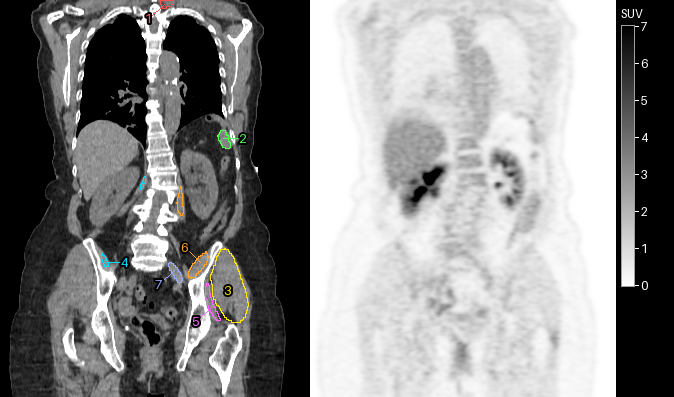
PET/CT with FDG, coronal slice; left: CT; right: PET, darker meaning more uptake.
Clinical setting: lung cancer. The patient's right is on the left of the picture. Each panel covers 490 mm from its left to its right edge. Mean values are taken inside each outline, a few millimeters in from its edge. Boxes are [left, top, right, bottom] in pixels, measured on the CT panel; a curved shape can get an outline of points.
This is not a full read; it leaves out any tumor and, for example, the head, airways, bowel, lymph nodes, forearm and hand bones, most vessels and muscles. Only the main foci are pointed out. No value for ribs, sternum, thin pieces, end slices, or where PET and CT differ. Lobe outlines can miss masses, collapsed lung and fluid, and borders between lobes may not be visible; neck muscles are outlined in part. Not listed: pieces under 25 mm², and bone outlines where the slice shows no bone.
The plane lies in the back part of the trunk.
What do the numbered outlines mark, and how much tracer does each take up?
1: left paraspinal muscles
2: spleen, mean SUV 1.7, below the liver
3: left gluteus medius, mean SUV 0.9
4: right psoas and iliacus
5: left gluteus minimus
6: left psoas and iliacus, mean SUV 0.8
7: left iliac vein
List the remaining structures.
Left kidney: [180, 149, 217, 219]; mean SUV 2.8, similar to the liver
Right kidney: [88, 165, 139, 226]; mean SUV 5.1, above the liver
Liver: [76, 119, 137, 199]; mean SUV 2.6
Lower lobe of the left lung: [178, 58, 222, 129]; mean SUV 0.7, well below the liver
Lower lobe of the right lung: [76, 60, 146, 145]; mean SUV 0.9, well below the liver
Upper lobe of the left lung: [163, 16, 217, 60]; mean SUV 0.5, well below the liver
Upper lobe of the right lung: [83, 14, 145, 82]; mean SUV 0.5, well below the liver
Aorta: [160, 51, 179, 133]; mean SUV 2.0, below the liver
Portal or splenic vein: [199, 141, 204, 143]
Right paraspinal muscles: [132, 0, 148, 8]; mean SUV 1.1
Right gluteus maximus: [49, 290, 65, 335] and [69, 383, 76, 392]; mean SUV 0.9
Right gluteus medius: [59, 242, 91, 310]; mean SUV 0.9
Left iliac bone, acetabulum and ischium: outline 215,242 220,242 221,247 204,276 202,286 204,303 209,316 209,326 206,333 190,351 183,370 177,370 176,365 185,345 192,308 188,283 191,279 198,278 205,270 210,261 210,253; mean SUV 1.1
Right iliac bone, acetabulum and ischium: outline 84,239 91,239 101,268 111,274 112,284 106,300 106,310 111,323 114,349 122,364 122,370 116,370 105,359 101,352 100,339 91,327 93,311 97,306 97,279 91,258 82,243; mean SUV 1.2
Sacrum: [134, 263, 161, 271]
Right clavicle: [66, 5, 82, 15]; mean SUV 1.1
Left femur: [209, 325, 240, 394]; mean SUV 0.6
Right femur: [63, 328, 76, 361]
Left scapula: outline 243,19 246,19 247,21 249,21 250,23 250,29 248,30 245,36 243,37 239,45 237,46 237,48 236,49 236,57 237,58 237,62 236,63 236,76 235,77 235,80 234,81 234,83 232,86 232,90 231,91 232,93 232,110 230,112 230,113 229,113 228,111 228,109 229,108 229,105 231,103 231,100 232,99 232,95 231,94 231,88 232,87 232,84 234,80 234,77 235,76 235,49 233,46 233,44 231,43 230,40 228,38 227,38 227,35 229,35 230,37 232,37 232,38 234,39 235,37 236,37 237,35 239,34 241,30 243,29 243,23 242,22; mean SUV 1.0
Right scapula: outline 77,28 78,32 70,40 68,46 69,92 68,104 66,104 63,96 63,77 68,60 66,35 and [48, 11, 62, 22]; mean SUV 1.0
Vertebrae (parts of 17 levels): [151, 0, 156, 1] and [149, 4, 159, 13] and [133, 7, 152, 20] and [155, 7, 173, 20] and [143, 21, 162, 38] and [146, 37, 161, 52] and [146, 51, 159, 66] and [148, 65, 156, 76] and [147, 100, 156, 103] and [146, 105, 159, 118] and [146, 119, 164, 134] and [146, 135, 168, 152] and [147, 153, 174, 171] and [150, 172, 177, 189] and [146, 190, 153, 198] and [167, 191, 174, 203] and [133, 200, 150, 215] and [158, 204, 176, 220] and [133, 216, 143, 231] and [157, 221, 166, 234] and [139, 234, 157, 240] and [131, 241, 167, 261]; mean SUV 2.0
Right ribs: outline 118,7 125,7 126,9 129,9 129,11 121,11 120,13 117,13 116,15 108,18 101,24 102,19 109,12 117,9 and [138, 21, 142, 27] and [87, 28, 93, 38] and [141, 32, 145, 38] and [81, 40, 87, 50] and [79, 56, 84, 66] and [77, 72, 83, 82] and [76, 91, 81, 101] and [76, 111, 79, 124] and [72, 137, 75, 148] and [72, 165, 75, 175] and [78, 190, 80, 196]
Left ribs: [174, 9, 203, 20] and [164, 21, 168, 27] and [208, 26, 214, 32] and [163, 32, 164, 38] and [215, 39, 220, 46] and [219, 54, 223, 62] and [219, 69, 224, 76] and [220, 84, 225, 94] and [222, 105, 226, 117] and [230, 130, 234, 143] and [236, 158, 239, 168] and [234, 186, 236, 192]
On PET there is increased uptake at [185, 155, 204, 166], [196, 197, 201, 205] and [197, 172, 206, 176], in or next to the left kidney (highest among them: SUV up to 5.9 here). Increased uptake in or close to the right kidney lies at [94, 165, 134, 208] and [100, 209, 103, 210]; brightest of these: peak above the display maximum of SUV 7.